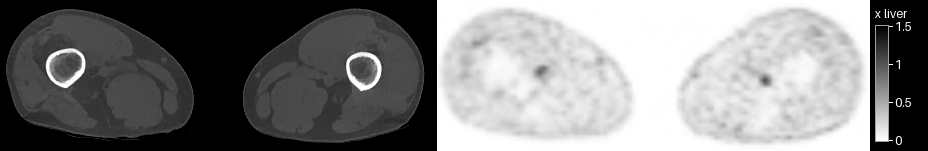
18F-FDG PET/CT, axial view (bone window); left: CT; right: PET, darker meaning more uptake.
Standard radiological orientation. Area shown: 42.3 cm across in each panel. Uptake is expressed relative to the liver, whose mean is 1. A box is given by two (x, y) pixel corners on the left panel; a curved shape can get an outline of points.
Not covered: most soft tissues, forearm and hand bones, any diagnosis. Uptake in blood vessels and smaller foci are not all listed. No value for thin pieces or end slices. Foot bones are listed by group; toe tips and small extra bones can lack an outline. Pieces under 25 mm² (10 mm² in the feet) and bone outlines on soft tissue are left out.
Thigh level.
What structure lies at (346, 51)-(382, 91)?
Left femur, mean uptake 0.1 times the liver's.
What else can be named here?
Right femur: (45, 46)-(86, 88); mean uptake 0.1 times the liver's